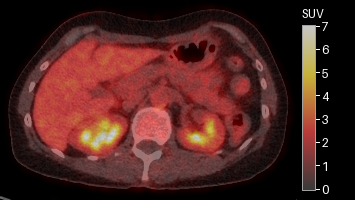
18F-FDG PET/CT, axial slice; fused image.
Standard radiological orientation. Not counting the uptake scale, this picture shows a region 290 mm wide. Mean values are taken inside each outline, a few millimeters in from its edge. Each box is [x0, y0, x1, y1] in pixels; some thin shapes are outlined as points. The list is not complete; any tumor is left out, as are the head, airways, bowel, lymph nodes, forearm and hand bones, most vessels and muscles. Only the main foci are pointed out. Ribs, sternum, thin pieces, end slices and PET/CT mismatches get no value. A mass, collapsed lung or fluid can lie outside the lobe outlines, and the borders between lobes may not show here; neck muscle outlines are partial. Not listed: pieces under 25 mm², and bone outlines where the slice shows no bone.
Abdomen.
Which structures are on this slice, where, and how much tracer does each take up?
| Structure | Location | Uptake |
|---|---|---|
| left kidney | [177, 111, 224, 150] | SUVmean about 3.6, above the liver |
| right kidney | [69, 114, 127, 153] | SUVmean about 4.5, above the liver |
| liver | [32, 40, 162, 148] | SUVmean about 2.6 |
| pancreas | [118, 64, 190, 94] | SUVmean about 1.8, below the liver |
| stomach | [169, 37, 219, 74] | SUVmean about 1.1, below the liver |
| aorta | [149, 87, 168, 106] | SUVmean about 2.1, below the liver |
| inferior vena cava | [123, 91, 144, 110] | - |
| left deep back muscles | [151, 157, 215, 182] | SUVmean about 0.8 |
| right deep back muscles | [84, 158, 141, 179] | SUVmean about 0.8 |
| vertebra | [132, 108, 170, 143] and [133, 148, 159, 179] | SUVmean about 2.1 |
| right ribs | [40, 62, 47, 69] and [29, 83, 34, 90] and [25, 114, 30, 125] and [52, 149, 62, 156] and [88, 156, 96, 159] | - |
| left ribs | [256, 60, 262, 70] and [261, 79, 266, 88] and [262, 106, 268, 117] and [240, 140, 250, 148] | - |
On PET there is increased uptake at [188, 132, 207, 144] and [206, 121, 213, 137], in or next to the left kidney (brightest of these: peak SUV 6.8 in this picture). Increased uptake in or close to the right kidney lies at [80, 120, 119, 149]; peak over SUV 7, where the scale ends.